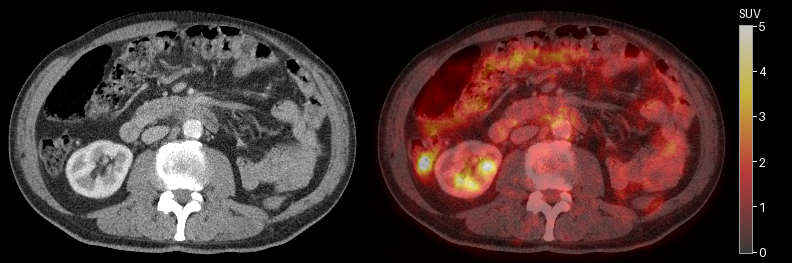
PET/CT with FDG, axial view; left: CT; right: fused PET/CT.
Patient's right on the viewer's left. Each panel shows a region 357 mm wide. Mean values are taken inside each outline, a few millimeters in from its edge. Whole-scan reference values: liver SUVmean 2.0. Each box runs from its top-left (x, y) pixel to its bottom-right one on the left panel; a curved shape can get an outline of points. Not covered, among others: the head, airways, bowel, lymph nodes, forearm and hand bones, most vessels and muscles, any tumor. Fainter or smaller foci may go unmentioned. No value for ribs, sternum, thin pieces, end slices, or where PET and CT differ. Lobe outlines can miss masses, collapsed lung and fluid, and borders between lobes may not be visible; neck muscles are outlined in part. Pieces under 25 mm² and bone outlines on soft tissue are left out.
The slice passes through the abdomen.
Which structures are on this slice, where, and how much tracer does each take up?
Right kidney (66, 140) to (132, 198): SUVmean 2.3, above the liver. The pancreas is at (136, 97) to (172, 121), SUVmean 1.3, below the liver. Aorta, (183, 119) to (202, 138), SUVmean 1.8, similar to the liver. Inferior vena cava, (141, 126) to (168, 142), SUVmean 1.3, below the liver. The left deep back muscles are at (187, 205) to (257, 239), SUVmean 0.7. The right deep back muscles are at (101, 205) to (174, 238), SUVmean 0.7. The left psoas is at (209, 151) to (234, 194), SUVmean 0.8. Right psoas, (127, 151) to (152, 193), SUVmean 0.8. The vertebrae (parts of two levels) are at (156, 142) to (202, 168) and (166, 172) to (191, 182) and (172, 183) to (192, 187) and (158, 191) to (172, 210) and (192, 192) to (202, 201) and outline (169, 199) (183, 209) (189, 203) (199, 203) (199, 210) (190, 211) (186, 216) (183, 239) (175, 238) (178, 227) (175, 212) (164, 211).
On PET there is increased uptake at (88, 177) to (94, 184), (98, 182) to (105, 186) and (112, 162) to (123, 171), in or next to the right kidney (brightest of these: peak above SUV 5, the top of the scale).
There is increased uptake at (49, 156) to (60, 170) (peak above SUV 5, the top of the scale).